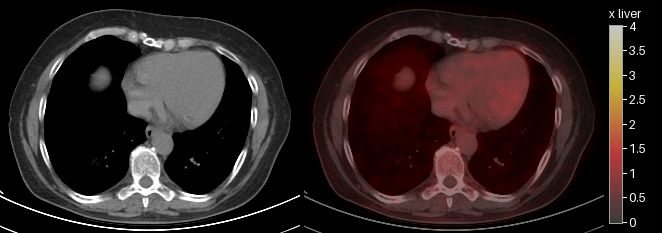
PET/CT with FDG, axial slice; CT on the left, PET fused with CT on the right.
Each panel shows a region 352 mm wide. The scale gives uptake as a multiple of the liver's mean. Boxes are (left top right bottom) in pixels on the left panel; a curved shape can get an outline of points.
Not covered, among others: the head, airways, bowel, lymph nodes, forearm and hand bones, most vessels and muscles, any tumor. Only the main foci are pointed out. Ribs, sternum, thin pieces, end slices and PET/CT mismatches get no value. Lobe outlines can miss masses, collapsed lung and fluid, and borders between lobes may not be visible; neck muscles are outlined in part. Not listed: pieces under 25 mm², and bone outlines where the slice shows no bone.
Chest.
| Structure | Location | Uptake |
|---|---|---|
| left lower lobe | (164 93 250 193) | mean uptake 0.3 times the liver's |
| right lower lobe | (45 79 145 194) | mean uptake 0.4 times the liver's |
| right middle lobe | (53 35 139 83) | mean uptake 0.4 times the liver's |
| left upper lobe | (223 56 250 97) | - |
| myocardium | outline 199,52 209,52 221,62 224,87 210,115 202,122 188,126 180,119 189,119 200,114 215,95 219,80 215,62 208,56 198,58 188,69 180,88 171,97 169,106 165,103 164,95 186,62 | - |
| right atrium | (122 73 162 115) | mean uptake 0.6 times the liver's |
| left ventricle | (169 57 218 118) | mean uptake 0.7 times the liver's |
| right ventricle | (139 51 198 95) | mean uptake 0.6 times the liver's |
| aorta | (151 133 173 155) | mean uptake 0.6 times the liver's |
| inferior vena cava | (127 106 136 115) | - |
| left deep back muscles | (149 196 187 211) | mean uptake 0.3 times the liver's |
| right deep back muscles | (105 195 141 212) | mean uptake 0.3 times the liver's |
| sternum | (144 37 163 47) | - |
| vertebrae (parts of two levels) | (118 148 172 200) and (143 198 147 206) | mean uptake 0.7 times the liver's |
| right ribs | (49 60 61 77) and (39 98 45 120) and (40 142 50 168) and (72 193 106 202) | - |
| left ribs | (218 48 239 63) and (249 77 257 93) and (250 109 256 127) and (228 151 245 183) and (171 189 208 201) | - |